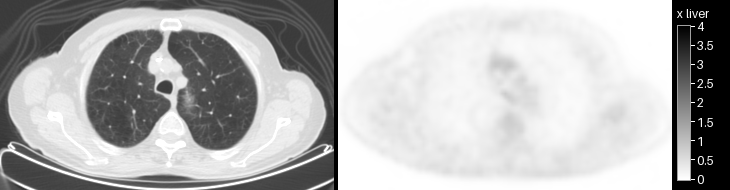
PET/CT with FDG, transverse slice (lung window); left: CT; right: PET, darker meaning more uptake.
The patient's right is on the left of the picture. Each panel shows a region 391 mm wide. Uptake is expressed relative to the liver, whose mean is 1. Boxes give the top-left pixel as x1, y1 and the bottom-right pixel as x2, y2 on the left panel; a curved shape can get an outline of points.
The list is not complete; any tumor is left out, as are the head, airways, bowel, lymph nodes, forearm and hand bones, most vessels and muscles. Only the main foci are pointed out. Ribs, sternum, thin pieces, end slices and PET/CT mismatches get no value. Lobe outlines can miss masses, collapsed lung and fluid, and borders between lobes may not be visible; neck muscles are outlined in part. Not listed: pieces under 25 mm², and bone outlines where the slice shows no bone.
Chest.
Structures:
Left upper lobe: x1=168 y1=30 x2=257 y2=150; mean uptake 0.1 times the liver's
Right upper lobe: x1=85 y1=29 x2=170 y2=147; mean uptake 0.2 times the liver's
Left deep back muscles: x1=174 y1=150 x2=196 y2=165; mean uptake 0.3 times the liver's
Right deep back muscles: x1=141 y1=148 x2=165 y2=163; mean uptake 0.4 times the liver's
Left scapula: outline 281,117 289,119 289,122 276,131 273,139 268,144 251,154 246,159 244,165 235,165 232,163 241,161 250,153 267,143 275,132 277,120
Right scapula: outline 51,111 58,112 61,115 63,128 72,139 94,157 105,158 106,161 88,162 87,154 66,136 60,123 49,119 48,113
Sternum: x1=160 y1=18 x2=181 y2=30
Vertebra: x1=159 y1=113 x2=183 y2=134 and x1=155 y1=140 x2=185 y2=157; mean uptake 0.7 times the liver's
Right ribs: outline 108,37 110,38 104,43 91,63 81,100 80,86 85,65 89,63 90,59 and x1=96 y1=140 x2=122 y2=154
Left ribs: outline 232,43 237,45 246,54 255,67 259,77 260,91 251,69 and x1=210 y1=147 x2=238 y2=159